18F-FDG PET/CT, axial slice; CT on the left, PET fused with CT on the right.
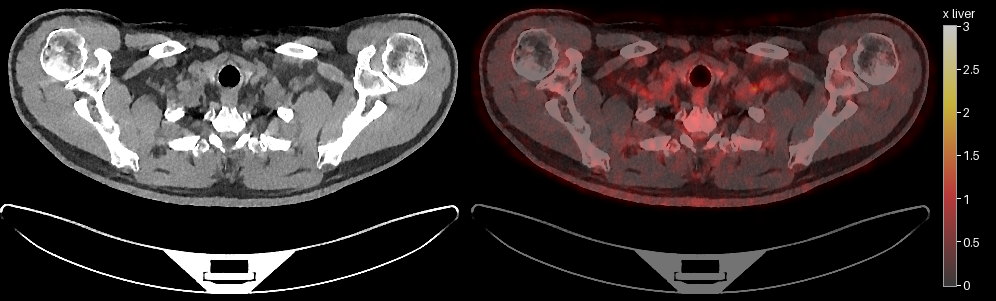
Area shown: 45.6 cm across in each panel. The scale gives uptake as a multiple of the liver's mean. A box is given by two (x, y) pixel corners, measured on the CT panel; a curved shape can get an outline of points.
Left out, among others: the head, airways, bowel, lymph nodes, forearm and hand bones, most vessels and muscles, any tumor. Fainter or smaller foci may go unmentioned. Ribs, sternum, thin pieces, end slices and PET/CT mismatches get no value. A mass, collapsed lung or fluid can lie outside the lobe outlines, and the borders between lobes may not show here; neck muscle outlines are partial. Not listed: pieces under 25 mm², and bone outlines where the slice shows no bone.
Level of the thoracic inlet.
Anatomy and uptake:
- Left upper lobe: (266, 115)-(271, 120)
- Left thyroid lobe: (242, 66)-(251, 83)
- Right thyroid lobe: (205, 61)-(224, 83)
- Left deep back muscles: (233, 150)-(263, 178); mean uptake 0.4 times the liver's
- Right deep back muscles: (194, 150)-(223, 175); mean uptake 0.4 times the liver's
- Left clavicle: (269, 43)-(314, 57); mean uptake 0.2 times the liver's
- Right clavicle: (151, 39)-(191, 57); mean uptake 0.2 times the liver's
- Left humerus: (381, 32)-(428, 86); mean uptake 0.2 times the liver's
- Right humerus: (40, 29)-(88, 81); mean uptake 0.1 times the liver's
- Left scapula: outline (371, 44) (376, 51) (368, 61) (370, 68) (382, 70) (399, 91) (383, 96) (385, 111) (351, 141) (337, 163) (321, 167) (321, 148) (339, 141) (360, 118) (363, 96) (355, 86) (358, 53) and (343, 119)-(354, 127); mean uptake 0.4 times the liver's
- Right scapula: outline (97, 47) (110, 52) (108, 80) (101, 92) (102, 121) (119, 143) (136, 156) (133, 171) (116, 166) (96, 127) (77, 112) (80, 93) (63, 88) (66, 81) (75, 78) (85, 67) (96, 69) (99, 66); mean uptake 0.4 times the liver's
- Vertebrae (parts of two levels): (212, 109)-(245, 132) and (194, 135)-(221, 154) and (237, 135)-(265, 152); mean uptake 0.8 times the liver's
- Right ribs: (165, 108)-(184, 121) and (170, 136)-(200, 149)
- Left ribs: (277, 108)-(292, 121) and (255, 134)-(289, 149)